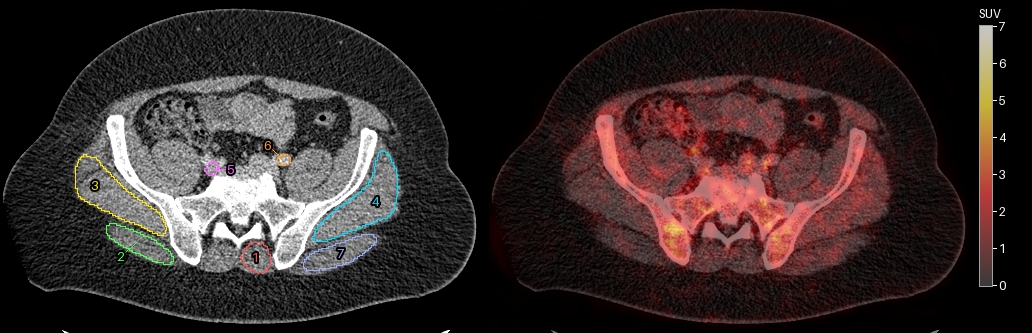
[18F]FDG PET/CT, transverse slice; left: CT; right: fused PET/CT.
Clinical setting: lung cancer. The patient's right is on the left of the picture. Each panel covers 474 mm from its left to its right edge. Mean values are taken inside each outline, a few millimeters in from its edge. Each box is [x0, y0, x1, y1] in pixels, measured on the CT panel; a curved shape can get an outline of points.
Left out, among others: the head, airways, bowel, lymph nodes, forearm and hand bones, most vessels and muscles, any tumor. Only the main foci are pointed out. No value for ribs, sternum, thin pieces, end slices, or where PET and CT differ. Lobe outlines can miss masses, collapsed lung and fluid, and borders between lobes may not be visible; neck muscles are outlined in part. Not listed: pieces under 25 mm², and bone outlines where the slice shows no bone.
Pelvic level.
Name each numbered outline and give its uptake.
1: left deep back muscles, SUVmean 0.6
2: right gluteus maximus, SUVmean 0.5
3: right gluteus medius, SUVmean 0.6
4: left gluteus medius, SUVmean 1.2
5: right iliac vein
6: left iliac artery
7: left gluteus maximus, SUVmean 1.0
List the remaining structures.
Right iliac artery: [201, 154, 211, 164]
Left iliac vein: [249, 154, 279, 179]; SUVmean 2.1
Right deep back muscles: [204, 240, 233, 268]; SUVmean 0.8
Right gluteus minimus: [103, 139, 116, 175]
Left iliopsoas: [284, 129, 359, 199]; SUVmean 0.9
Right iliopsoas: [126, 129, 197, 191]; SUVmean 1.2
Left ilium: outline 365,127 377,133 377,143 360,186 315,222 297,261 278,269 273,254 281,234 299,220 308,204 334,198 353,177 361,149 361,130; SUVmean 2.4
Right ilium: outline 110,115 122,115 126,154 137,177 149,187 169,194 178,212 197,228 201,250 197,263 187,263 176,253 170,244 166,219 158,205 127,183 115,166 106,123; SUVmean 2.7
Sacrum: [175, 176, 304, 240] and [213, 224, 261, 247]; SUVmean 2.3